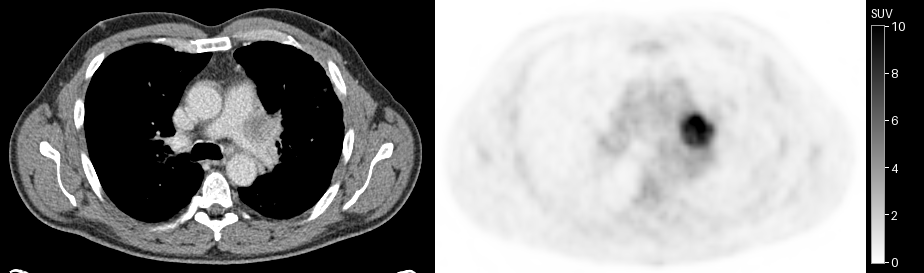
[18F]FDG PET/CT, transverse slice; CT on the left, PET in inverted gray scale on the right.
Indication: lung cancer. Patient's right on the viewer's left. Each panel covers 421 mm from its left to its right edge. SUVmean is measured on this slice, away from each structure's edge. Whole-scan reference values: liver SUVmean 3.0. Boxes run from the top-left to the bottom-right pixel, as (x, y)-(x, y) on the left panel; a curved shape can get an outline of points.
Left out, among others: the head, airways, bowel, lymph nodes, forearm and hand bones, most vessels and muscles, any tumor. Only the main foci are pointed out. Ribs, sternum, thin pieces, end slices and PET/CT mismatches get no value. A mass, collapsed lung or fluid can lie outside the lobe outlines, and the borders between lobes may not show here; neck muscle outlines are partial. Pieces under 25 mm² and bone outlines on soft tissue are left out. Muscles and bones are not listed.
The slice passes through the chest.
[{"structure": "left lower lobe", "location": "(238, 178)-(318, 219)", "uptake": "SUVmean about 0.9, well below the liver"}, {"structure": "right lower lobe", "location": "(167, 186)-(198, 217)"}, {"structure": "left upper lobe", "location": "(233, 41)-(343, 197)", "uptake": "SUVmean about 0.8, well below the liver"}, {"structure": "right upper lobe", "location": "(84, 44)-(211, 220)", "uptake": "SUVmean about 0.6, well below the liver"}, {"structure": "aorta", "location": "(187, 84)-(221, 119) and (226, 154)-(255, 185)", "uptake": "SUVmean about 2.2, below the liver"}, {"structure": "pulmonary artery", "location": "(204, 84)-(269, 159)", "uptake": "SUVmean about 2.4 away from the focus, below the liver"}]
There is a focus of increased uptake at the edge of the pulmonary artery (peak over SUV 10, where the scale ends), at (244, 110)-(280, 149).